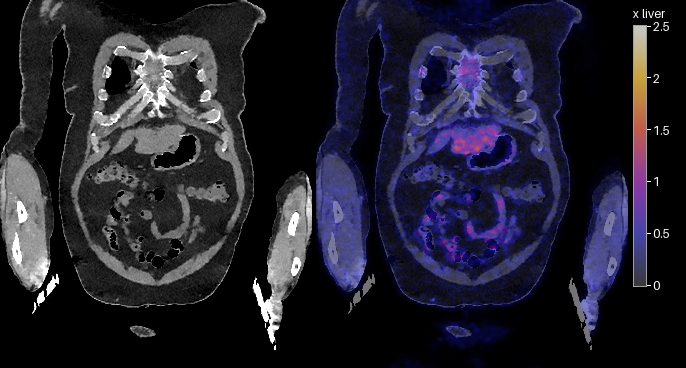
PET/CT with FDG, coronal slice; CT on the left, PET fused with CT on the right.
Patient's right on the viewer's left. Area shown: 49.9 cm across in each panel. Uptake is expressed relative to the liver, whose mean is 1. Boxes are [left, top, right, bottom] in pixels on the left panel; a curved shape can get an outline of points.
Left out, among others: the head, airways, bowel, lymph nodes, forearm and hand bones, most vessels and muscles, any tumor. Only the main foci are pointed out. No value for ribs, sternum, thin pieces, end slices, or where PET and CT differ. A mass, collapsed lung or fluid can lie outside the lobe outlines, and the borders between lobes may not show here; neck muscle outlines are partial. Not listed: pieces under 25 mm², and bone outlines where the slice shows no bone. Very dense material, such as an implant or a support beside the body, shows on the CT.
The plane lies in the front part of the trunk.
Structures:
- Liver: [112, 123, 184, 153]; here 0.9 times the whole liver's mean
- Right middle lobe: [105, 64, 129, 90]; mean uptake 0.2 times the liver's
- Right upper lobe: [112, 58, 125, 67]
- Stomach: [151, 133, 200, 169]; mean uptake 0.3 times the liver's
- Sternum: [141, 50, 164, 108]
- Right ribs: [103, 65, 109, 74] and [98, 89, 103, 92]
- Left rib: [205, 90, 210, 100]